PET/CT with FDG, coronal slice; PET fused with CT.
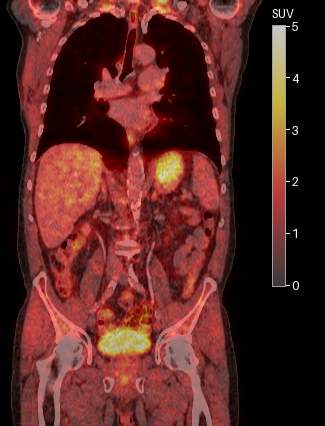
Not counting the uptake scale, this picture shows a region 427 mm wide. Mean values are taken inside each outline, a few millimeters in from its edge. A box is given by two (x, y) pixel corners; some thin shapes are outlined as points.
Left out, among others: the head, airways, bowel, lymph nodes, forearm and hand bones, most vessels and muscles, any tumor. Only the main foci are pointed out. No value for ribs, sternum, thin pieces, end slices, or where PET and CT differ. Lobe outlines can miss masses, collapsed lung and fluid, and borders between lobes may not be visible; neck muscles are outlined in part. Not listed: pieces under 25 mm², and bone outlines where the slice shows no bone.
The plane lies in the middle of the trunk.
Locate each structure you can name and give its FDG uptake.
Anatomy and uptake:
- Left adrenal gland: (151, 190)-(162, 202)
- Right adrenal gland: (97, 178)-(106, 200)
- Urinary bladder: (98, 330)-(149, 356); peak SUV 4.8 in this picture
- Right kidney: (81, 221)-(90, 234)
- Liver: (34, 143)-(101, 247); SUVmean 2.0
- Left lower lobe: (144, 107)-(220, 170); SUVmean 0.4
- Right lower lobe: (36, 103)-(127, 168); SUVmean 0.4
- Right middle lobe: (46, 94)-(99, 106); SUVmean 0.4
- Left upper lobe: (144, 15)-(210, 113); SUVmean 0.4
- Right upper lobe: (48, 15)-(127, 98); SUVmean 0.4
- Spleen: (191, 154)-(218, 209); SUVmean 1.6
- Stomach: (152, 150)-(183, 192); SUVmean 3.3
- Left atrium: (111, 99)-(146, 125); SUVmean 1.4
- Aorta: (126, 146)-(143, 209) and (135, 45)-(154, 63); SUVmean 1.5
- Left iliac artery: (155, 308)-(160, 318)
- Right iliac artery: (91, 300)-(99, 312)
- Left iliac vein: (153, 319)-(160, 331)
- Right iliac vein: (87, 313)-(94, 327)
- Inferior vena cava: (108, 248)-(119, 265); SUVmean 1.3
- Portal and splenic vein: (181, 191)-(190, 198)
- Pulmonary artery: (139, 69)-(157, 91) and (98, 81)-(127, 97); SUVmean 1.5
- Left gluteus medius: (207, 295)-(221, 346); SUVmean 1.5
- Right gluteus medius: (20, 289)-(40, 359); SUVmean 1.6
- Left gluteus minimus: (194, 304)-(209, 350); SUVmean 1.2
- Right gluteus minimus: (39, 300)-(52, 350); SUVmean 1.5
- Left iliopsoas: outline (153, 259) (162, 266) (167, 280) (169, 299) (173, 302) (185, 302) (196, 292) (199, 283) (202, 283) (201, 294) (195, 305) (171, 326) (164, 327) (161, 324) (161, 312) (156, 303) (151, 277) and (189, 383)-(191, 387); SUVmean 1.2
- Right iliopsoas: outline (97, 248) (102, 253) (99, 286) (97, 287) (96, 296) (86, 313) (84, 324) (77, 326) (63, 312) (60, 312) (51, 301) (48, 294) (48, 285) (60, 300) (78, 297) (85, 268); SUVmean 1.2
- Left ilium and acetabulum: outline (205, 278) (211, 278) (215, 281) (215, 288) (207, 295) (202, 304) (195, 324) (190, 330) (190, 342) (172, 342) (167, 348) (163, 348) (158, 353) (160, 361) (156, 363) (155, 349) (159, 334) (165, 328) (172, 327) (196, 305) (202, 294) (203, 280); SUVmean 1.5
- Left inferior pubic (ischiopubic) ramus: (135, 377)-(143, 393); SUVmean 1.1
- Right ilium and acetabulum: outline (41, 270) (45, 272) (45, 292) (52, 305) (71, 323) (85, 332) (91, 345) (90, 363) (87, 363) (84, 351) (76, 344) (58, 344) (55, 341) (56, 332) (53, 319) (37, 287) (32, 282); SUVmean 1.5
- Right inferior pubic (ischiopubic) ramus: (102, 377)-(113, 391); SUVmean 1.1
- Left clavicle: (177, 2)-(185, 8)
- Right clavicle: (78, 0)-(86, 7)
- Left femur: outline (169, 342) (189, 343) (193, 349) (193, 354) (197, 360) (196, 374) (198, 375) (201, 393) (206, 402) (210, 425) (192, 425) (193, 392) (191, 379) (185, 372) (167, 367) (164, 355) (165, 347); SUVmean 0.6
- Right femur: (36, 342)-(83, 425); SUVmean 0.7
- Left humerus: (209, 0)-(238, 18); SUVmean 0.7
- Right humerus: (29, 0)-(59, 18); SUVmean 1.0
- Right scapula: (41, 17)-(55, 27) and (65, 2)-(71, 8); SUVmean 1.5
- Vertebrae (parts of three levels): (128, 0)-(139, 1) and (122, 227)-(127, 228) and (117, 236)-(135, 245) and (117, 251)-(133, 256)
- Right ribs: (89, 13)-(99, 16) and (73, 23)-(84, 27) and (59, 38)-(66, 44) and (51, 54)-(56, 61) and (46, 68)-(52, 74) and (44, 84)-(48, 93) and (41, 103)-(45, 112) and (38, 124)-(42, 136) and (31, 152)-(35, 160) and (27, 180)-(31, 189) and (29, 214)-(33, 220)
- Left ribs: (166, 15)-(174, 20) and (184, 26)-(195, 31) and (201, 41)-(207, 50) and (205, 56)-(209, 63) and (208, 71)-(212, 78) and (210, 88)-(214, 97) and (212, 107)-(217, 119) and (215, 129)-(220, 140) and (221, 156)-(224, 164) and (222, 184)-(224, 192) and (219, 220)-(223, 226)
A focus of increased uptake lies in the lower neck, left of the midline, at (156, 0)-(166, 12); peak SUV 4.2 in this picture.